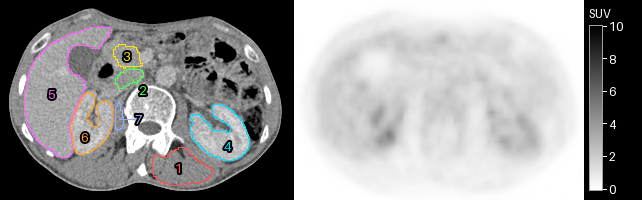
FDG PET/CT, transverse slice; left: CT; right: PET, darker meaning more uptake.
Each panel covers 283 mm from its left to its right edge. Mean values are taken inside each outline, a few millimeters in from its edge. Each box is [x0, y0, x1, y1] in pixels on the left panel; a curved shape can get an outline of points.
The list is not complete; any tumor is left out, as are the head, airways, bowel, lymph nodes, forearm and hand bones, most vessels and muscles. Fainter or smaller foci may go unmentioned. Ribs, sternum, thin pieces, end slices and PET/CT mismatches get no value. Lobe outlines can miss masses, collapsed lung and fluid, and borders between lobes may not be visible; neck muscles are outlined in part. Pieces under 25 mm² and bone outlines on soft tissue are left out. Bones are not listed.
Abdominal level.
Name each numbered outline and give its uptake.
1: left paraspinal muscles, mean SUV 0.7
2: IVC, mean SUV 1.4
3: pancreas, mean SUV 1.6
4: left kidney, mean SUV 2.5
5: liver, mean SUV 1.9
6: right kidney, mean SUV 3.0
7: right psoas muscle
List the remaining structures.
Gallbladder: [67, 46, 99, 77]; mean SUV 0.7
Aorta: [157, 66, 176, 85]; mean SUV 1.8
Right paraspinal muscles: [72, 149, 139, 185]; mean SUV 0.6
Left psoas muscle: [175, 98, 186, 133]
On PET there is increased uptake at [89, 130, 99, 140], in or next to the right kidney (SUV up to 4.9 here).